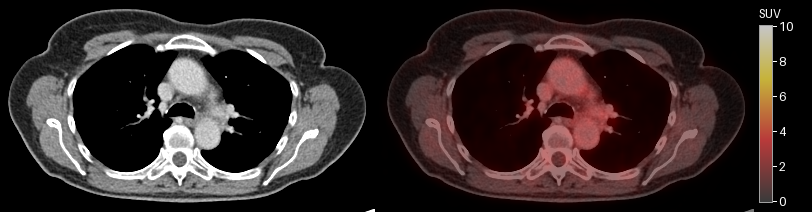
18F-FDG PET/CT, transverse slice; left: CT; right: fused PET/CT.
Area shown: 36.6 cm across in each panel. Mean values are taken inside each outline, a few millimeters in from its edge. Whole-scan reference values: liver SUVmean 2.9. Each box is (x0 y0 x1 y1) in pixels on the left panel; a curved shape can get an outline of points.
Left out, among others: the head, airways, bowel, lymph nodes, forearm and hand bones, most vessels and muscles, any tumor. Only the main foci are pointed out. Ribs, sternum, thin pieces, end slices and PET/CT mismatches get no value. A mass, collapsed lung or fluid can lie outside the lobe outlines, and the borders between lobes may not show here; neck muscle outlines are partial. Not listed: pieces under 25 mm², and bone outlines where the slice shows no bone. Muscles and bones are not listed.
Thoracic level.
The lower lobe of the left lung is at (202 145 259 172), mean SUV 0.9, well below the liver. The lower lobe of the right lung is at outline 160,137 161,146 156,157 145,166 135,170 109,167 144,156. Upper lobe of the left lung (205 51 290 160): mean SUV 0.6, well below the liver. Upper lobe of the right lung (74 45 175 166): mean SUV 0.6, well below the liver. Aorta (169 59 207 95) and (194 117 221 149): mean SUV 2.2, below the liver. The pulmonary artery is at (213 107 222 120).